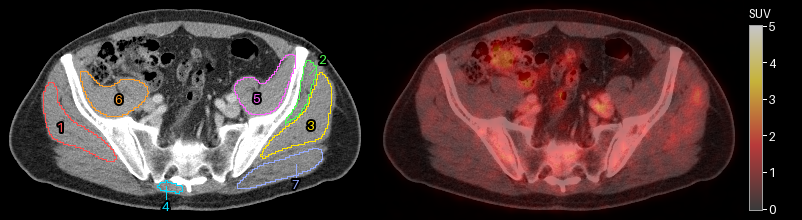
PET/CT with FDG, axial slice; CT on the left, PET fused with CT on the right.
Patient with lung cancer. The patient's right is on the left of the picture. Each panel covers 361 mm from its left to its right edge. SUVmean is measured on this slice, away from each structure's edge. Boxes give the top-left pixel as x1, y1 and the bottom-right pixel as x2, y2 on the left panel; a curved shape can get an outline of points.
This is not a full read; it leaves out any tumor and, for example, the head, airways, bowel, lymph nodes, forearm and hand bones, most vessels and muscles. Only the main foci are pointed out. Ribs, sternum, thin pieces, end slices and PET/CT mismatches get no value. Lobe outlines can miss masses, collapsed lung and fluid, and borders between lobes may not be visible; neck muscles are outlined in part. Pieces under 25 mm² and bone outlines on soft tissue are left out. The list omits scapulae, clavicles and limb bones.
The slice passes through the pelvis.
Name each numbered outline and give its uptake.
1: right gluteus medius, mean SUV 0.7
2: left gluteus minimus, mean SUV 0.8
3: left gluteus medius, mean SUV 1.2
4: right paraspinal muscles
5: left iliopsoas muscle, mean SUV 0.7
6: right iliopsoas muscle, mean SUV 0.8
7: left gluteus maximus, mean SUV 0.6
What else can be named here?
Left iliac artery: x1=226 y1=92 x2=236 y2=101
Right iliac artery: x1=152 y1=94 x2=162 y2=102
Left iliac vein: x1=223 y1=102 x2=239 y2=116
Right iliac vein: x1=143 y1=100 x2=154 y2=111
Left paraspinal muscles: x1=202 y1=182 x2=216 y2=190
Right gluteus maximus: outline 55,146 73,149 95,162 125,172 138,180 144,191 120,190 77,175 58,164 54,156; mean SUV 0.6
Right gluteus minimus: outline 58,71 64,74 71,101 88,125 75,119 63,108 58,96; mean SUV 0.8
Left pelvic bone: outline 297,46 307,49 307,56 295,105 271,131 248,167 234,176 235,155 249,120 270,114 285,99 296,68; mean SUV 1.4
Right pelvic bone: outline 65,54 71,55 88,104 108,119 128,119 127,130 141,157 144,179 131,173 103,132 78,110 62,62; mean SUV 1.4
Sacrum: x1=129 y1=122 x2=245 y2=191; mean SUV 1.1